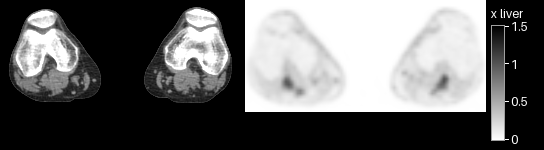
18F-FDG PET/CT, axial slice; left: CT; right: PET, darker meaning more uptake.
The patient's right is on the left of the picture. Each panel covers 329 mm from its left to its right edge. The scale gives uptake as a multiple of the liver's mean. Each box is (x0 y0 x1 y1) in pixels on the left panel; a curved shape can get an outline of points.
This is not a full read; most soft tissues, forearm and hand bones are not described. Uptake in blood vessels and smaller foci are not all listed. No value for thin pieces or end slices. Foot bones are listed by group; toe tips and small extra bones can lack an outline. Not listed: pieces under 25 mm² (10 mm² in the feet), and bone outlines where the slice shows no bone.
Knee region.
Outlined structures:
Left femur: (165 26 227 74); mean uptake 0.1 times the liver's
Right femur: (16 28 77 76); mean uptake 0.1 times the liver's
Left patella: (186 9 215 26); mean uptake 0.1 times the liver's
Right patella: (28 11 55 27); mean uptake 0.1 times the liver's